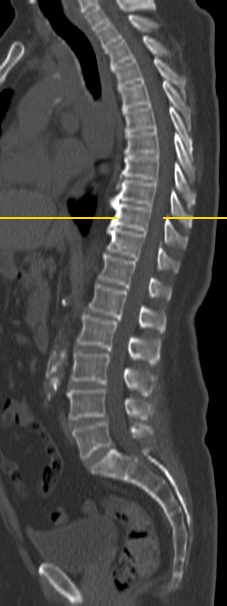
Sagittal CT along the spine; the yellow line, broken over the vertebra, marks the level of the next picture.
The slice is at T10.
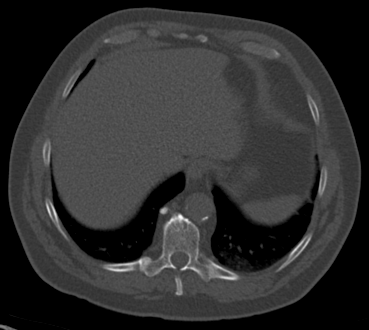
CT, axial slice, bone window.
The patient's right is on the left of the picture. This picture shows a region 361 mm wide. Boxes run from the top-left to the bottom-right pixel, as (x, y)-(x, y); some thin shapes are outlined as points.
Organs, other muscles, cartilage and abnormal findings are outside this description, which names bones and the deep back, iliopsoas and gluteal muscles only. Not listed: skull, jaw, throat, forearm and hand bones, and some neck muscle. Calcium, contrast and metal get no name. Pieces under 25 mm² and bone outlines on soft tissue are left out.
Anatomy:
Part of T9: (174, 275)-(181, 294)
T10 vertebra: (145, 222)-(210, 280)
Left 7th rib: (308, 95)-(318, 125)
Left 8th rib: (319, 167)-(326, 197)
Left 9th rib: (276, 235)-(310, 271)
Left 10th rib: outline (201, 254) (207, 260) (235, 273) (238, 277) (236, 279) (216, 277) (204, 263)
Right 7th rib: (62, 70)-(79, 97)
Right 8th rib: (43, 141)-(50, 166)
Right 9th rib: (46, 198)-(68, 240)
Right 10th rib: (103, 257)-(151, 271)
Left deep back muscles: (183, 275)-(245, 299)
Right deep back muscles: (108, 273)-(173, 292)